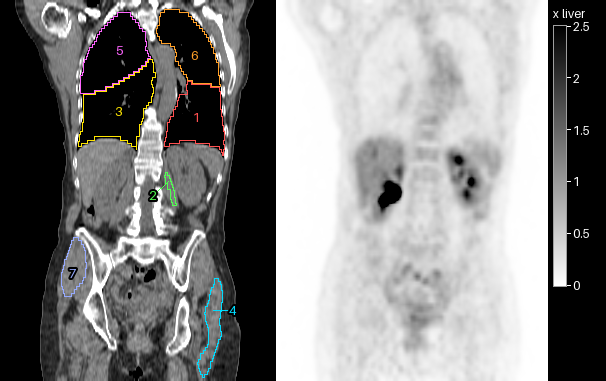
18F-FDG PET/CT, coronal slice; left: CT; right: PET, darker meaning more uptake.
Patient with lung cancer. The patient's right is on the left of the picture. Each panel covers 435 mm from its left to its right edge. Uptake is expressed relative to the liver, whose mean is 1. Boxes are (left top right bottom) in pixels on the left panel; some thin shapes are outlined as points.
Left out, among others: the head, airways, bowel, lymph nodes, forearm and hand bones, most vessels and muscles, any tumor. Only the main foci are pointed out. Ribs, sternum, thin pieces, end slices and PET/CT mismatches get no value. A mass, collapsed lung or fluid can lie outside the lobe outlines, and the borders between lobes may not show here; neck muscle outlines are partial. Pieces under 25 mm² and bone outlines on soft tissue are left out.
The plane lies in the middle of the trunk.
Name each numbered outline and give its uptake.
1: left lower lobe, mean uptake 0.3 times the liver's
2: left psoas
3: right lower lobe, mean uptake 0.3 times the liver's
4: left gluteus maximus, mean uptake 0.3 times the liver's
5: right upper lobe, mean uptake 0.2 times the liver's
6: left upper lobe, mean uptake 0.2 times the liver's
7: right gluteus medius, mean uptake 0.3 times the liver's
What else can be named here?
Left kidney: (167 147 205 205); mean uptake 1.5 times the liver's
Right kidney: (94 159 128 218); mean uptake 2.4 times the liver's
Liver: (78 137 128 208); mean uptake on this slice 1.1 times the whole liver's mean
Spleen: (186 144 222 177); mean uptake 0.8 times the liver's
Aorta: (157 47 176 121); mean uptake 0.7 times the liver's
Pulmonary artery: (178 75 185 86)
Right gluteus maximus: (70 353 79 374) and (58 287 67 314)
Left gluteus medius: (192 240 213 296); mean uptake 0.3 times the liver's
Right gluteus minimus: (86 272 90 286)
Right psoas: outline 130,169 132,175 131,193 125,208 121,212 120,221 117,224 111,224 113,212 119,197 123,193; mean uptake 1.4 times the liver's
Left ilium: outline 194,231 202,231 204,236 191,253 188,283 184,293 182,293 182,290 178,289 171,280 171,275 173,274 176,259 183,258; mean uptake 0.5 times the liver's
Left hip bone: (166 297 189 355); mean uptake 0.4 times the liver's
Right ilium, acetabulum and ischium: outline 78,228 84,228 89,236 96,240 101,252 105,256 110,256 111,268 101,287 101,296 104,303 107,330 110,336 114,337 115,349 109,349 104,337 95,330 91,322 86,318 83,306 93,283 93,269 91,256 84,240 76,236 75,231; mean uptake 0.5 times the liver's
Sacrum: (111 237 177 274); mean uptake 0.6 times the liver's
Left clavicle: (194 0 206 5)
Right clavicle: (86 9 99 18)
Right humerus: (42 3 68 33); mean uptake 0.2 times the liver's
Left scapula: outline 203,6 212,9 213,12 220,12 225,40 232,50 234,59 234,83 231,93 228,93 230,66 223,37 219,25 212,18 205,18 203,15; mean uptake 0.4 times the liver's
Right scapula: (58 19 71 36) and (78 12 85 21)
Vertebrae (parts of 11 levels): (121 0 139 5) and (149 0 156 5) and (138 3 157 27) and (146 25 155 36) and (153 112 155 115) and (143 116 160 133) and (138 131 161 146) and (135 147 161 168) and (135 166 160 180) and (134 187 139 199) and (154 187 161 199) and (153 200 171 218) and (126 203 139 218) and (119 219 139 233) and (156 219 175 233) and (144 237 151 239); mean uptake 0.7 times the liver's
Right ribs: outline 117,3 122,3 123,8 120,8 119,11 116,12 116,15 113,15 112,18 110,18 109,21 106,21 104,24 107,12 111,12 112,9 115,8 and (132 12 136 15) and (88 34 94 43) and (80 59 83 65) and (77 72 80 77) and (76 84 79 93) and (78 100 81 108) and (79 112 82 124) and (75 134 77 146) and (73 159 76 168) and (75 178 78 186)
Left ribs: (162 3 169 8) and (193 16 201 24) and (210 37 215 46) and (216 53 221 61) and (220 72 223 80) and (221 87 223 96) and (222 106 224 115) and (224 125 227 136) and (224 147 227 158) and (217 175 221 183) and (208 194 210 199)
Increased uptake in or close to the left kidney lies at (178 156 186 165), (188 190 193 199) and (192 178 199 186); highest among them: peak over 2.5 x liver, where the scale ends. Increased uptake in or close to the right kidney lies at (102 181 125 211); peak over 2.5 x liver, where the scale ends.